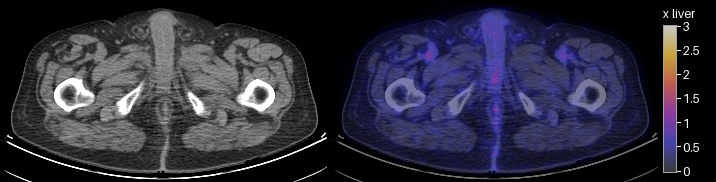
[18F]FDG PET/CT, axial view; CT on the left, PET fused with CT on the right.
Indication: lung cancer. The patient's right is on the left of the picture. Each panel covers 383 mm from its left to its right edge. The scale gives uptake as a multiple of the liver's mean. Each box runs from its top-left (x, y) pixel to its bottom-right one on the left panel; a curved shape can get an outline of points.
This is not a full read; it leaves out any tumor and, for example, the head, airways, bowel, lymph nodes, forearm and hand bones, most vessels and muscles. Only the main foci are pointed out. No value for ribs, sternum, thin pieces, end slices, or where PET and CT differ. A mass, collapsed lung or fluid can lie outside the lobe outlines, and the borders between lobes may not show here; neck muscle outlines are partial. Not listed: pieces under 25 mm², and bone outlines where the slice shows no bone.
The slice passes through the pelvis.
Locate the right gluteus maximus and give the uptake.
At (50, 119) to (143, 150); about 0.3 x liver.
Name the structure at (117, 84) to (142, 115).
Right ischiopubic ramus and ischium.
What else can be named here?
Left gluteus maximus: (185, 122) to (272, 149); about 0.2 x liver
Left ischium: (187, 91) to (203, 114)
Right femur: (54, 78) to (93, 111); about 0.3 x liver
Left femur: (237, 79) to (274, 111); about 0.2 x liver